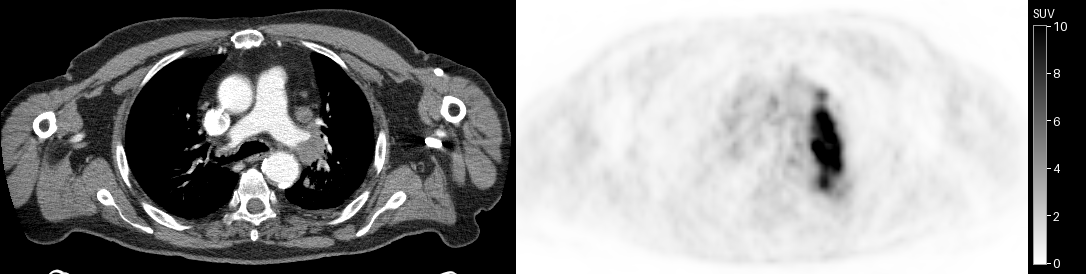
FDG PET/CT, axial slice; CT on the left, PET in inverted gray scale on the right.
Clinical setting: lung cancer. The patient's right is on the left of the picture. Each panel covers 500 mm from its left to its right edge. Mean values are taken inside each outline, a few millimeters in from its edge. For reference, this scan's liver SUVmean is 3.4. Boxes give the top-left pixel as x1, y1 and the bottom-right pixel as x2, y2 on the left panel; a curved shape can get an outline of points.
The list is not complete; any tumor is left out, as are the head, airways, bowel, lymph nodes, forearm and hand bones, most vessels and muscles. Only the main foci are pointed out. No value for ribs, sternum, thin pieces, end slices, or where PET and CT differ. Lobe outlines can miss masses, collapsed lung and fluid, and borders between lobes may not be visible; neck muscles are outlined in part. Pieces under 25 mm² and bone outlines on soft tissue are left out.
Chest.
The left lower lobe is at outline 289,187 293,194 304,197 317,206 330,207 335,193 347,200 328,211 311,213 289,202 286,197 286,189. Right lower lobe at outline 234,173 237,179 227,202 205,216 193,219 183,217 207,203. Left upper lobe x1=311 y1=53 x2=373 y2=199: SUVmean about 0.7, well below the liver. The right upper lobe is at x1=126 y1=55 x2=233 y2=217, SUVmean about 0.7, well below the liver. Aorta, x1=218 y1=75 x2=253 y2=111 and x1=263 y1=150 x2=299 y2=186, SUVmean about 2.1, below the liver. Pulmonary artery x1=231 y1=69 x2=302 y2=148: SUVmean about 2.3, below the liver. The left deep back muscles are at x1=261 y1=220 x2=299 y2=240, SUVmean about 0.9. Right deep back muscles x1=212 y1=221 x2=250 y2=239: SUVmean about 0.8. Left humerus, x1=441 y1=96 x2=465 y2=122, SUVmean about 0.7. The right humerus is at x1=33 y1=112 x2=55 y2=137, SUVmean about 0.8. The left scapula is at outline 398,191 401,191 405,196 402,203 396,208 381,211 369,228 363,234 358,235 357,233. The right scapula is at outline 102,189 110,194 127,220 148,227 151,231 148,232 126,223 126,220 114,206 102,203 97,196. Sternum at x1=232 y1=29 x2=262 y2=47. Vertebrae (parts of two levels), x1=223 y1=173 x2=276 y2=223 and x1=251 y1=229 x2=257 y2=239, SUVmean about 1.7. The right ribs are at x1=141 y1=52 x2=180 y2=85 and x1=117 y1=147 x2=130 y2=186 and x1=230 y1=192 x2=237 y2=205 and outline 144,206 160,210 181,226 188,226 188,228 177,229 164,225 147,213. The left ribs are at x1=306 y1=43 x2=347 y2=68 and x1=375 y1=135 x2=384 y2=174 and outline 366,193 367,197 364,202 350,217 340,222 329,223 336,220 349,204 and x1=272 y1=194 x2=279 y2=205.
Increased uptake in the chest, left of the midline, next to the pulmonary artery and the left upper lobe covers x1=294 y1=90 x2=328 y2=193 (peak over SUV 10, where the scale ends).